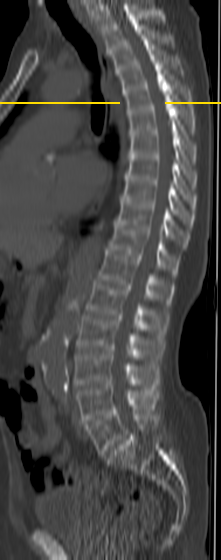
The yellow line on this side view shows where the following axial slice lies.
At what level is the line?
The line crosses the T5 vertebral body.
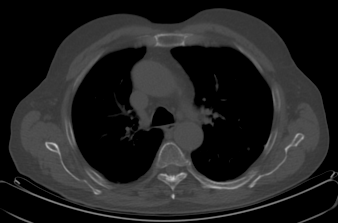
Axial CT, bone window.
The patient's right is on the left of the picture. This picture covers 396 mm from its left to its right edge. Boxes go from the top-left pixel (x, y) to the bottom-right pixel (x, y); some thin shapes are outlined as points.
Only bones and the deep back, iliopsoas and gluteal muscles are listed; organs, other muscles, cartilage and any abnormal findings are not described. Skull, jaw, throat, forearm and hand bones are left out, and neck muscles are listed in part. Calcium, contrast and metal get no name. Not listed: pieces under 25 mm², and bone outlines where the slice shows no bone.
Anatomy:
- T5: (157, 143) to (186, 168) and (157, 174) to (186, 189)
- Part of T6: (161, 172) to (184, 178)
- Left rib 3: (240, 48) to (262, 71)
- Left rib 4: (273, 90) to (279, 109)
- Left rib 5: (264, 132) to (276, 154)
- Left rib 6: outline (187, 162) (193, 173) (216, 183) (232, 182) (247, 176) (252, 171) (254, 174) (236, 188) (213, 188) (204, 186) (188, 169)
- Right rib 3: (74, 59) to (95, 87)
- Right rib 4: (65, 121) to (75, 148)
- Right rib 5: (86, 169) to (110, 188)
- Sternum: (154, 33) to (187, 46)
- Left scapula: outline (298, 133) (302, 134) (303, 138) (295, 146) (291, 146) (287, 150) (284, 161) (275, 170) (259, 178) (250, 187) (249, 184) (254, 179) (272, 170) (284, 158) (285, 147)
- Right scapula: outline (46, 142) (53, 142) (58, 146) (64, 166) (74, 176) (81, 180) (84, 179) (101, 192) (98, 194) (95, 193) (85, 182) (72, 176) (64, 168) (59, 155) (46, 147)
- Left paraspinal muscles: (177, 181) to (204, 197)
- Right paraspinal muscles: (140, 183) to (168, 198)